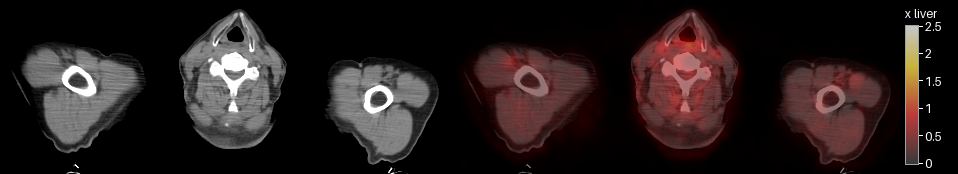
PET/CT with FDG, axial view; left: CT; right: fused PET/CT.
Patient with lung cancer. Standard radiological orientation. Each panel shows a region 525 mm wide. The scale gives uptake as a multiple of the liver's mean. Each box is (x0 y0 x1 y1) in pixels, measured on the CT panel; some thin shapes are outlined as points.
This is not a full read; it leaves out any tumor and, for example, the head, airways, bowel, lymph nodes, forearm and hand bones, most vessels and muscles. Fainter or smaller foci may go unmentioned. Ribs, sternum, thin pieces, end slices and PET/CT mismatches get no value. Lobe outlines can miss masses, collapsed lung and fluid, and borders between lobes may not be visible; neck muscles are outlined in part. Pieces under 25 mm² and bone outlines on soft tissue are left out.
Level of the middle cervical spine.
| Structure | Location | Uptake |
|---|---|---|
| left humerus | (364 85 392 113) | mean uptake 0.3 times the liver's |
| right humerus | (62 66 95 95) | mean uptake 0.2 times the liver's |
| cervical vertebrae (parts of three levels) | (223 53 244 69) and outline 222,59 228,68 222,70 230,80 238,80 244,75 245,69 239,69 245,60 247,68 256,68 256,79 245,78 235,94 231,95 226,81 210,71 212,63 221,65 and (229 102 236 111) | - |